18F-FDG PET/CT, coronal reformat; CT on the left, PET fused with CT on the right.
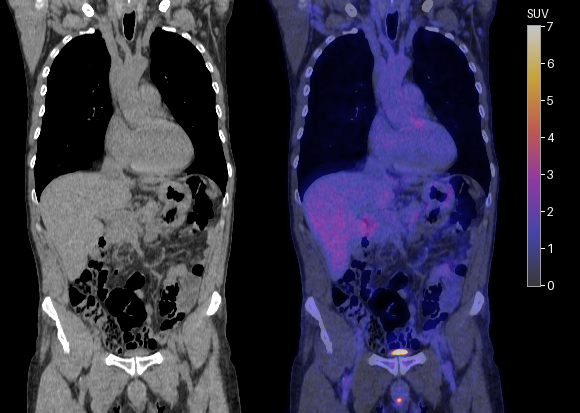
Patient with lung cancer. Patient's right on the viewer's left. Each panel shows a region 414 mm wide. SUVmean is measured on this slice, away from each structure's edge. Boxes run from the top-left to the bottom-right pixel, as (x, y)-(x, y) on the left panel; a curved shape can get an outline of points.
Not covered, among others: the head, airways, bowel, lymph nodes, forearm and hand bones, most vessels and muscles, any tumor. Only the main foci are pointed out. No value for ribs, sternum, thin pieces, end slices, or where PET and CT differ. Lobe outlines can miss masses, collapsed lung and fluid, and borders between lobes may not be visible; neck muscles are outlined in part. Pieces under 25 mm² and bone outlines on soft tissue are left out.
The plane lies in the middle of the trunk.
The bladder is at (124, 350)-(147, 358), peak above the display maximum of SUV 7. Gallbladder: (90, 250)-(99, 257). Liver, (39, 172)-(133, 280) and (140, 178)-(165, 184), mean SUV 1.8. The lower lobe of the left lung is at (186, 144)-(226, 194), mean SUV 0.2. The lower lobe of the right lung is at (35, 112)-(102, 199), mean SUV 0.4. Middle lobe of the right lung (45, 100)-(111, 145): mean SUV 0.5. Upper lobe of the left lung (150, 28)-(219, 152): mean SUV 0.3. Upper lobe of the right lung (46, 32)-(110, 106): mean SUV 0.4. Pancreas, (109, 200)-(158, 243), mean SUV 1.5. Stomach with its contents (145, 181)-(191, 226): mean SUV 1.2. Left lobe of the thyroid at (136, 4)-(141, 20). Right lobe of the thyroid: (115, 0)-(122, 18). The heart muscle is at outline (155, 114) (177, 123) (187, 132) (193, 142) (193, 159) (185, 168) (164, 173) (163, 171) (156, 171) (148, 162) (142, 134) (150, 137) (155, 157) (164, 167) (180, 165) (186, 161) (189, 154) (188, 142) (177, 129) (170, 126) (156, 127) (153, 124) (152, 118), mean SUV 1.3. Right atrium (103, 112)-(137, 164): mean SUV 1.5. Left ventricle, (143, 120)-(188, 166), mean SUV 1.4. The right ventricle is at (130, 134)-(155, 171), mean SUV 1.2. The aorta is at (115, 56)-(147, 127), mean SUV 1.5. Left external iliac or femoral artery at (170, 332)-(177, 340). Left femoral artery: (183, 362)-(186, 366). The right external iliac artery is at (92, 330)-(97, 336). Left external iliac or femoral vein at outline (169, 337) (171, 337) (174, 341) (174, 347) (176, 350) (176, 356) (179, 360) (179, 365) (172, 351) (167, 345). Right external iliac or femoral vein: (93, 337)-(100, 350). IVC (101, 155)-(122, 180): mean SUV 1.4. Portal or splenic vein (100, 211)-(127, 219): mean SUV 1.6. Pulmonary artery, (138, 84)-(160, 115), mean SUV 1.6. The left iliopsoas muscle is at (179, 302)-(209, 366), mean SUV 0.6. Right iliopsoas muscle, (56, 309)-(91, 379), mean SUV 0.7. The left pubis is at (136, 353)-(161, 373), mean SUV 1.6. Left iliac bone, (208, 292)-(220, 314), mean SUV 1.2. Right pelvic bone, outline (45, 297) (48, 297) (55, 311) (59, 326) (66, 339) (68, 350) (63, 349) (57, 336) (56, 322) (46, 314) (42, 307), mean SUV 1.3. Right pubis (106, 355)-(133, 375): mean SUV 1.5. Left clavicle, (159, 0)-(168, 11), mean SUV 0.3. The right clavicle is at (82, 4)-(92, 17), mean SUV 0.7. The right humerus is at (36, 0)-(42, 8). Right ribs: (80, 28)-(92, 34) and (63, 37)-(70, 43) and (51, 49)-(57, 57) and (42, 69)-(48, 76) and (40, 86)-(45, 96) and (38, 105)-(44, 115) and (34, 128)-(39, 138) and (30, 156)-(34, 168) and (32, 190)-(36, 203). Left ribs at (162, 28)-(174, 31) and (182, 33)-(190, 39) and (196, 46)-(204, 52) and (206, 63)-(212, 71) and (213, 83)-(218, 92) and (216, 105)-(220, 117) and (219, 130)-(224, 141) and (227, 163)-(231, 177) and (223, 193)-(227, 205).